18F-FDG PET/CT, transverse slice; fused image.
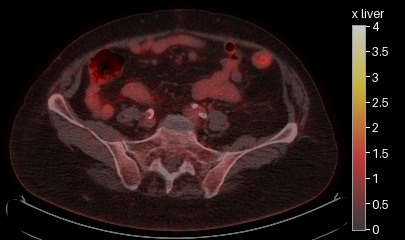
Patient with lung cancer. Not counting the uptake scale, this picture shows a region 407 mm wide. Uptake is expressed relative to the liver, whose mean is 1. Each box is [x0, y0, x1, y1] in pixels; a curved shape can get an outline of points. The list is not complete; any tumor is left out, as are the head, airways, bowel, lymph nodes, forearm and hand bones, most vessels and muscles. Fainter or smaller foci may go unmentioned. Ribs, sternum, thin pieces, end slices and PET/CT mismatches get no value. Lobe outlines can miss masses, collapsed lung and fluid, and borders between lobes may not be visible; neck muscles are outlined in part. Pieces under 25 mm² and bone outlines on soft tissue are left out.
Pelvic level.
On this slice:
Left iliac artery: [192, 104, 206, 117]
Right iliac artery: [145, 109, 153, 117]
Left iliac vein: [183, 107, 199, 125]
Right iliac vein: [142, 118, 154, 128]
Left deep back muscles: [173, 179, 200, 198]; mean uptake 0.3 times the liver's
Right deep back muscles: [144, 176, 162, 195]; mean uptake 0.3 times the liver's
Left gluteus maximus: [226, 184, 235, 189]
Right gluteus maximus: [86, 165, 118, 188]; mean uptake 0.2 times the liver's
Left gluteus medius: [230, 143, 288, 177]; mean uptake 0.2 times the liver's
Right gluteus medius: outline 51,114 89,135 110,154 113,165 105,165 77,147 63,142 51,122; mean uptake 0.3 times the liver's
Left psoas: [208, 111, 227, 131]; mean uptake 0.3 times the liver's
Left iliopsoas: [227, 137, 254, 149]
Right iliacus: [79, 120, 120, 139]; mean uptake 0.3 times the liver's
Right psoas: [118, 108, 141, 124]; mean uptake 0.3 times the liver's
Left ilium: outline 289,123 296,124 296,134 292,140 269,144 243,154 228,169 217,192 210,197 205,195 202,183 226,152 239,152 259,145 277,135; mean uptake 0.5 times the liver's
Right ilium: outline 54,94 59,94 70,113 99,136 110,142 123,141 125,154 134,161 138,169 139,182 136,188 130,189 124,185 113,155 106,145 87,129 74,124 49,107 49,99; mean uptake 0.6 times the liver's
Sacrum: outline 161,127 189,130 198,143 223,153 222,157 203,166 189,152 180,149 159,147 151,151 144,159 146,166 159,159 171,174 185,161 193,168 193,174 185,171 175,177 167,191 165,178 155,170 144,170 134,154 126,150 124,145 125,141 144,140; mean uptake 0.5 times the liver's
Vertebra: [169, 116, 189, 122]